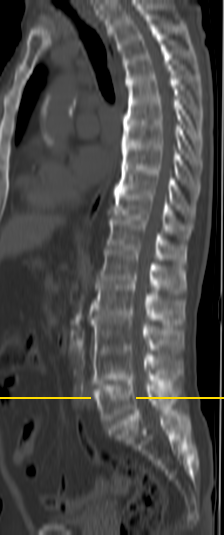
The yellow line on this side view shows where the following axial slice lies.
The line runs through the body of L5.
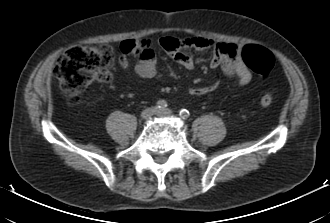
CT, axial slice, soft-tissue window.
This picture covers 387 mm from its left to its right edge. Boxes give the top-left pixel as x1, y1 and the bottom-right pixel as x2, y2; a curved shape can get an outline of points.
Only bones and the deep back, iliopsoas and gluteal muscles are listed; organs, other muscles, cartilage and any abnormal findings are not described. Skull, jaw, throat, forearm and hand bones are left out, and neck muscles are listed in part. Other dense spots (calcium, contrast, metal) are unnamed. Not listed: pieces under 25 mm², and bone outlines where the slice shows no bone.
| Structure | Location |
|---|---|
| L5 | outline 156,121 166,121 179,127 187,143 203,155 192,159 178,157 181,166 164,174 163,189 158,188 158,177 152,170 140,168 145,158 143,155 135,154 130,158 118,156 136,142 147,124 |
| left iliac bone | outline 280,126 286,128 285,141 281,147 275,151 262,148 237,156 219,170 212,185 203,191 202,179 211,160 253,146 |
| right iliac bone | outline 44,120 49,121 74,146 106,159 110,163 114,178 112,184 108,186 99,170 86,158 49,141 43,131 |
| left paraspinal muscles | x1=168 y1=172 x2=198 y2=199 |
| right paraspinal muscles | x1=117 y1=168 x2=155 y2=198 |
| left gluteus medius | x1=217 y1=150 x2=268 y2=180 |
| right gluteus medius | outline 53,146 61,147 87,160 96,168 98,176 94,177 66,163 52,151 |
| left psoas muscle | x1=192 y1=115 x2=223 y2=145 |
| right psoas muscle | x1=107 y1=112 x2=136 y2=142 |